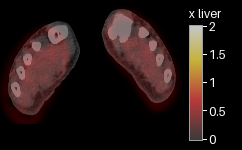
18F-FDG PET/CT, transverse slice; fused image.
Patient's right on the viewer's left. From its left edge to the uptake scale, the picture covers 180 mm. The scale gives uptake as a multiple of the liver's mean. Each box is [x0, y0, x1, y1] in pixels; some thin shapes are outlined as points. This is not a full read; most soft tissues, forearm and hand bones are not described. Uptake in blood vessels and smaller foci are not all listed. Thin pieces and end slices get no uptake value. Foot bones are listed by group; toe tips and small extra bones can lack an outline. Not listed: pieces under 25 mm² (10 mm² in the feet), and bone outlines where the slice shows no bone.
Ankle or foot level.
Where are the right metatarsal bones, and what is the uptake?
At [48, 24, 67, 44] and [17, 53, 31, 79] and [11, 82, 20, 96] and [32, 41, 40, 51]; mean uptake 0.2 times the liver's.
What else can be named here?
Left metatarsal bones: [108, 13, 131, 41] and [138, 27, 148, 38] and [163, 68, 171, 82] and [156, 53, 163, 65] and [149, 40, 156, 51]; mean uptake 0.1 times the liver's